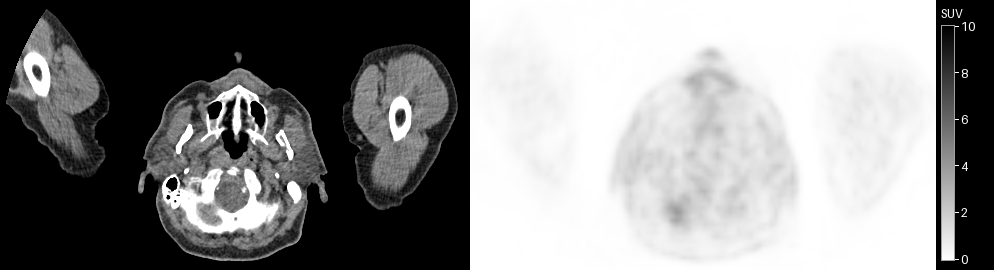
FDG PET/CT, transverse slice; CT on the left, PET in inverted gray scale on the right.
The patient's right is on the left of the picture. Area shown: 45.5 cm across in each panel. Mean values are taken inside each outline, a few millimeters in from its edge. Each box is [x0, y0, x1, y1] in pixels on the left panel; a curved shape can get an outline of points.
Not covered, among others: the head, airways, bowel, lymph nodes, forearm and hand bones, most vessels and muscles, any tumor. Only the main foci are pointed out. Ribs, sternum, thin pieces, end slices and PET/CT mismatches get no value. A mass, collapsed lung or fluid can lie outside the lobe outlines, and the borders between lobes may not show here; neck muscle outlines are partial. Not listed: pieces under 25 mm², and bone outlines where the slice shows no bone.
Level of the upper cervical spine.
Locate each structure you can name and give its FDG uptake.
Anatomy and uptake:
Left humerus: [389, 95, 410, 141]; SUVmean about 0.6
Right humerus: [24, 51, 50, 96]; SUVmean about 0.5
There is a focus of increased uptake at the level of the upper neck, right of the midline, behind the spine (peak SUV 3.9 in this picture), at [202, 207, 211, 214].